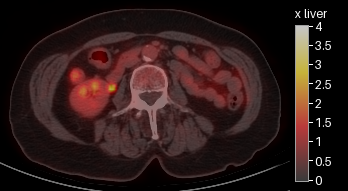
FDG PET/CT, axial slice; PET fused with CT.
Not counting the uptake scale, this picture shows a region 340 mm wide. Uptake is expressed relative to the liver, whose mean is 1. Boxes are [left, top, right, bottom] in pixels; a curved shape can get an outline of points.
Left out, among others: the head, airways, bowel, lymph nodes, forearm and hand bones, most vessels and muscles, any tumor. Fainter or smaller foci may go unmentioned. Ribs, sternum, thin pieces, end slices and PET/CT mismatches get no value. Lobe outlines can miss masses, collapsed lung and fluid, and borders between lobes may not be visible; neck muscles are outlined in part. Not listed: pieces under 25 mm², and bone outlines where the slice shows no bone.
Abdominal level.
| Structure | Location | Uptake |
|---|---|---|
| right kidney | [70, 78, 109, 116] | mean uptake 1.3 times the liver's |
| aorta | [142, 45, 158, 59] | mean uptake 0.8 times the liver's |
| inferior vena cava | [127, 58, 137, 66] | - |
| left deep back muscles | [160, 112, 202, 154] | mean uptake 0.3 times the liver's |
| right deep back muscles | [103, 117, 148, 156] | mean uptake 0.3 times the liver's |
| left psoas | [171, 75, 185, 102] | - |
| right psoas | [114, 83, 124, 104] | - |
| vertebra | outline 144,65 152,65 163,71 167,82 166,95 174,103 165,103 155,110 156,138 152,136 146,109 133,107 114,115 131,102 130,81 133,71 and [178, 106, 186, 111] | mean uptake 0.7 times the liver's |
On PET there is increased uptake at [92, 83, 96, 88] and [109, 85, 114, 91], in or next to the right kidney (highest among them: peak uptake 3.2 times the liver's mean).